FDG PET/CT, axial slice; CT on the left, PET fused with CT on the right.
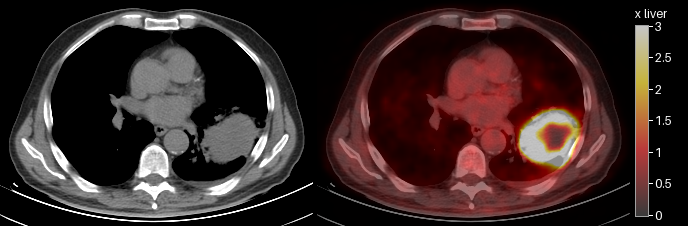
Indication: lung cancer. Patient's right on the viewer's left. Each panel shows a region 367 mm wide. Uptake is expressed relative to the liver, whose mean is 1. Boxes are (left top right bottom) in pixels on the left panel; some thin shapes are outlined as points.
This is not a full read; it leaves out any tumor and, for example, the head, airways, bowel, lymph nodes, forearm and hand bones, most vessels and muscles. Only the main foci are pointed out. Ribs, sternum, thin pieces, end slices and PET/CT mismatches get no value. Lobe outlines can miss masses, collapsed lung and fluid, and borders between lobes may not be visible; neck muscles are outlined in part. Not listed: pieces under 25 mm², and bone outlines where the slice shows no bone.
Thoracic level.
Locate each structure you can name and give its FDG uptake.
Outlined structures:
Left lower lobe: outline 195,121 201,126 200,137 196,142 198,158 204,164 223,172 225,179 203,184 188,182 173,169 174,159 181,156 190,144 188,135 197,133 199,126; mean uptake 0.5 times the liver's
Right lower lobe: (54 120 154 185); mean uptake 0.3 times the liver's
Right middle lobe: (51 49 131 120); mean uptake 0.4 times the liver's
Left upper lobe: (174 28 267 121); mean uptake 0.2 times the liver's
Right upper lobe: (77 26 166 61) and (51 104 86 129); mean uptake 0.1 times the liver's
Left atrium: (147 97 188 121); mean uptake 0.8 times the liver's
Aorta: (135 60 167 92) and (164 129 189 153); mean uptake 0.8 times the liver's
Junction of the right ventricular outflow tract and the main pulmonary artery: (167 49 193 81)
Left deep back muscles: (158 193 189 208); mean uptake 0.4 times the liver's
Right deep back muscles: (119 191 150 206); mean uptake 0.4 times the liver's
Left scapula: (260 135 287 166)
Right scapula: outline 23,139 42,155 46,166 51,171 63,177 50,172 37,157 34,157 25,147 22,141
Sternum: (144 17 179 29)
Vertebra: (139 146 167 177) and (135 183 175 198); mean uptake 0.9 times the liver's
Right ribs: (63 34 91 58) and (44 100 52 128) and (52 146 68 171) and (78 179 98 192)
Left ribs: (238 43 259 64) and (266 87 273 111) and (251 136 266 160) and (203 178 238 194)
An area of increased uptake lies in the chest, left of the midline, next to a left rib, covering (200 108 263 170); peak above 3 times the liver's mean, the top of the scale.